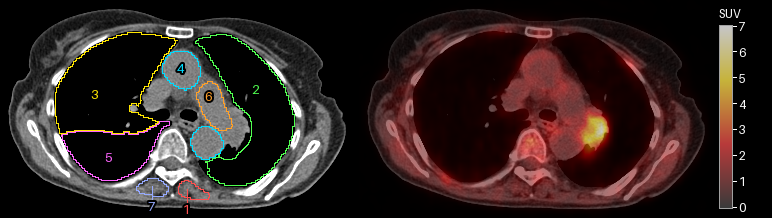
[18F]FDG PET/CT, transverse slice; CT on the left, PET fused with CT on the right.
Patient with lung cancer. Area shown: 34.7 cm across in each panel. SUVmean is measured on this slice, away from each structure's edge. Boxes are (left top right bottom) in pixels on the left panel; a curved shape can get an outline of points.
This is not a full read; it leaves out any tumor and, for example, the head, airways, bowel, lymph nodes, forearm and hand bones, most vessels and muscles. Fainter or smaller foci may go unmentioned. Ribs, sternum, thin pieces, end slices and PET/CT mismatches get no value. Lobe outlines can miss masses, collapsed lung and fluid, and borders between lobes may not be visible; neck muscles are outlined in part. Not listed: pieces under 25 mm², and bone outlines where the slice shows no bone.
The slice passes through the chest.
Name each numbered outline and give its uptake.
1: left deep back muscles, SUVmean 1.1
2: left upper lobe, SUVmean 0.4
3: right upper lobe, SUVmean 0.3
4: aorta, SUVmean 1.4
5: right lower lobe, SUVmean 0.4
6: pulmonary artery, SUVmean 1.3
7: right deep back muscles, SUVmean 1.2
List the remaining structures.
Left lower lobe: (199 161 208 171)
Left scapula: outline 313,140 318,141 318,147 302,159 290,177 269,198 266,198 273,188 288,176 295,163 305,152 308,144
Right scapula: (27 120 68 175)
Sternum: (166 26 192 37)
Vertebra: (156 129 185 162) and (154 168 198 184); SUVmean 2.4
Right ribs: (81 37 104 53) and (52 69 63 85) and (47 100 54 116) and (55 134 71 167) and (116 153 156 186)
Left ribs: (267 61 285 82) and (292 101 300 116) and (290 131 298 148) and outline 272,171 275,171 272,179 255,193 233,193 248,189
There is a focus of increased uptake in the chest, left of the midline, next to the left upper lobe and the pulmonary artery (peak SUV 6.9 in this picture), at (224 116 248 150).